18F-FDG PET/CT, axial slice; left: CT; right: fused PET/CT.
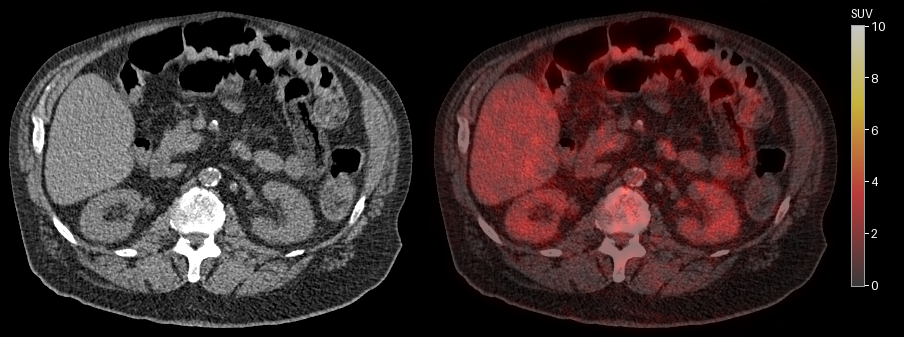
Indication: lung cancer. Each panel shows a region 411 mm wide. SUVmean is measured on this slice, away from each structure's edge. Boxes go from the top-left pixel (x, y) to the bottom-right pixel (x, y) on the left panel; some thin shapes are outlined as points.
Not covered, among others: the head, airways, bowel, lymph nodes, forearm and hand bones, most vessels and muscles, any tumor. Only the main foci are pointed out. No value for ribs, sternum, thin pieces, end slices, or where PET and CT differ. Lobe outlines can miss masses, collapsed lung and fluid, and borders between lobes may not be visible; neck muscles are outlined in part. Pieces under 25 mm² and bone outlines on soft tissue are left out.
The slice passes through the abdomen.
Left kidney (251, 181) to (314, 243): SUVmean about 2.6, similar to the liver. The right kidney is at (79, 189) to (140, 242), SUVmean about 2.6, similar to the liver. The liver is at (44, 73) to (133, 205), SUVmean about 2.4. Pancreas (162, 119) to (201, 154): SUVmean about 2.0, below the liver. The aorta is at (199, 167) to (220, 185), SUVmean about 1.9, below the liver. Inferior vena cava: (165, 163) to (184, 177). Left deep back muscles (204, 252) to (278, 292): SUVmean about 1.0. Right deep back muscles, (99, 250) to (186, 289), SUVmean about 0.7. Left psoas, (225, 206) to (243, 239), SUVmean about 0.9. Right psoas, (151, 213) to (167, 235), SUVmean about 1.1. Vertebrae (parts of two levels), (181, 189) to (223, 255) and (173, 236) to (187, 251) and outline (185, 244) (193, 252) (204, 246) (212, 252) (212, 255) (207, 255) (198, 264) (198, 279) (194, 282) (188, 277) (190, 261) (186, 255) (179, 252), SUVmean about 2.4. The right ribs are at (33, 118) to (43, 149) and (53, 216) to (73, 242) and (116, 249) to (135, 255). Left ribs at (350, 196) to (364, 222) and (287, 250) to (303, 255).